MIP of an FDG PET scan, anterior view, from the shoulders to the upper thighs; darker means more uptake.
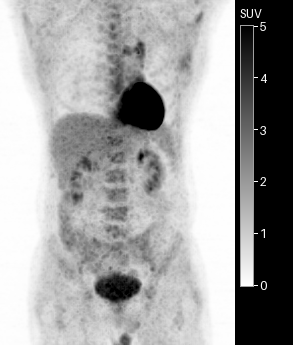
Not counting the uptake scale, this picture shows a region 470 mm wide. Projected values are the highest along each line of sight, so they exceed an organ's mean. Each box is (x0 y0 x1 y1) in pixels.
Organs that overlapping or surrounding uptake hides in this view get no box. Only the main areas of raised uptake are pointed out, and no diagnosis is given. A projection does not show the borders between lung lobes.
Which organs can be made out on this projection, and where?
| Structure | Location | Uptake |
|---|---|---|
| heart | (101 68 165 134) | peak above SUV 5, the top of the scale |
| liver | (50 112 151 191) | projected value about SUV 2.4 |
| left kidney | (132 145 169 197) | peak above SUV 5, the top of the scale |
| right kidney | (62 151 97 212) | peak SUV 4.1 in this picture |
| urinary bladder | (93 272 142 306) | peak above SUV 5, the top of the scale |
There is a focus of increased uptake in the chest, left of the midline (peak SUV 4.3 in this picture), at (133 41 145 61). A focus of increased uptake lies in the chest, left of the midline, at (121 49 132 56); peak SUV 4.0 in this picture.